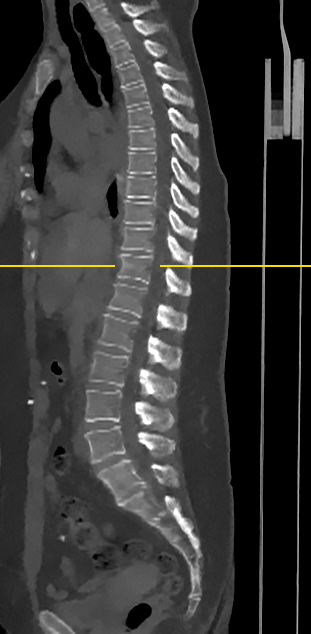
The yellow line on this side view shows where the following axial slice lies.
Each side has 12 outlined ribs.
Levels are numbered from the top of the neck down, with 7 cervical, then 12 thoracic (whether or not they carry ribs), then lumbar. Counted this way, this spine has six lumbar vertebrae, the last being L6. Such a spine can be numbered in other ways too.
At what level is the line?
The slice is at T12.
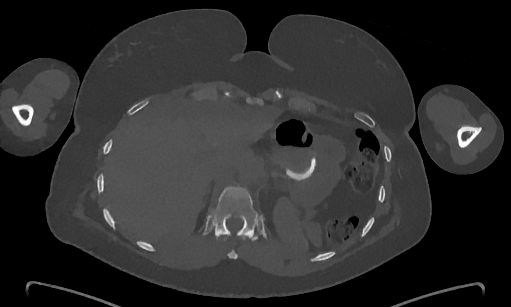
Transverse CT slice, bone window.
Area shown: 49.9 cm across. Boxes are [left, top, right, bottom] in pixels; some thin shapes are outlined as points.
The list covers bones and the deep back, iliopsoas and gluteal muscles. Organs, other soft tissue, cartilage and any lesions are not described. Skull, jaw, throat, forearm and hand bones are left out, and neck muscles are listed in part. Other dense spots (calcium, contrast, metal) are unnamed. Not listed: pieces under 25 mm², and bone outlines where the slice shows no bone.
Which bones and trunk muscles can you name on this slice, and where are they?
[{"structure": "T12 vertebra", "location": "[212, 186, 258, 240]"}, {"structure": "left 7th rib", "location": "[354, 112, 374, 126]"}, {"structure": "left 8th rib", "location": "[385, 146, 390, 162]"}, {"structure": "left 9th rib", "location": "[378, 186, 384, 202]"}, {"structure": "left 10th rib", "location": "[361, 218, 373, 237]"}, {"structure": "left 11th rib", "location": "[310, 252, 334, 260]"}, {"structure": "left 12th rib", "location": "[256, 216, 265, 235]"}, {"structure": "right 7th rib", "location": "[127, 100, 148, 114]"}, {"structure": "right 8th rib", "location": "[103, 140, 111, 154]"}, {"structure": "right 9th rib", "location": "[97, 173, 103, 192]"}, {"structure": "right 10th rib", "location": "[103, 209, 114, 229]"}, {"structure": "right 11th rib", "location": "[137, 241, 155, 251]"}, {"structure": "right 12th rib", "location": "[204, 215, 213, 233]"}, {"structure": "left humerus", "location": "[457, 123, 481, 147]"}, {"structure": "right humerus", "location": "[12, 103, 33, 125]"}, {"structure": "left deep back muscles", "location": "[240, 241, 299, 272]"}, {"structure": "right deep back muscles", "location": "[166, 238, 228, 266]"}]